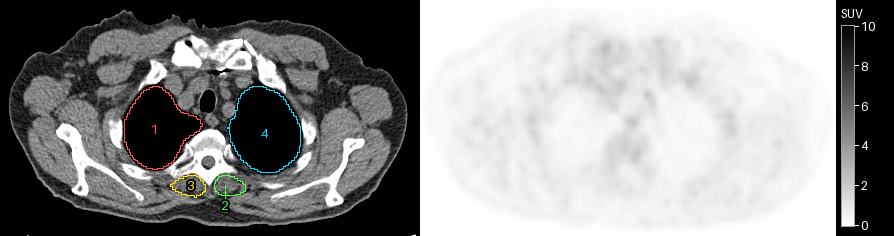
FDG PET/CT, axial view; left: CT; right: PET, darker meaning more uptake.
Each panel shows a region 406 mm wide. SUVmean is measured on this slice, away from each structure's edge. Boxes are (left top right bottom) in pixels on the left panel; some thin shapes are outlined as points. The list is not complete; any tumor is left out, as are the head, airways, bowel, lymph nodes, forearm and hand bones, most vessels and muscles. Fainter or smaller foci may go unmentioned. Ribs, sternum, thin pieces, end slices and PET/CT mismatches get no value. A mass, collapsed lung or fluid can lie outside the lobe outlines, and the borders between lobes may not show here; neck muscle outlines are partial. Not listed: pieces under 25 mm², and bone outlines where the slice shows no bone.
Lower neck and top of the chest.
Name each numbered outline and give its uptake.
1: right upper lobe, SUVmean 0.4
2: left deep back muscles, SUVmean 0.7
3: right deep back muscles, SUVmean 0.9
4: left upper lobe, SUVmean 0.3
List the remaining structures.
Left clavicle: (225 49 252 69); SUVmean 1.5
Right clavicle: (171 41 201 66); SUVmean 1.8
Left scapula: outline 347,138 360,138 363,144 349,154 336,184 342,198 340,203 329,205 326,202 328,186 325,183 288,193 333,172 341,162 343,143; SUVmean 0.8
Right scapula: outline 63,123 78,130 88,155 117,179 88,166 84,170 87,193 78,194 72,190 77,182 72,149 56,133; SUVmean 0.9
Sternum: (189 37 244 62)
Vertebrae (parts of two levels): (190 129 223 145) and outline 206,150 217,150 223,162 236,172 220,172 209,183 197,172 174,177 180,167 194,160 195,153; SUVmean 1.0
Right ribs: (140 64 165 89) and (110 121 122 148) and (164 145 191 172) and (123 164 151 179)
Left ribs: (258 56 285 92) and (301 121 314 143) and (224 146 232 158) and (295 153 310 172)